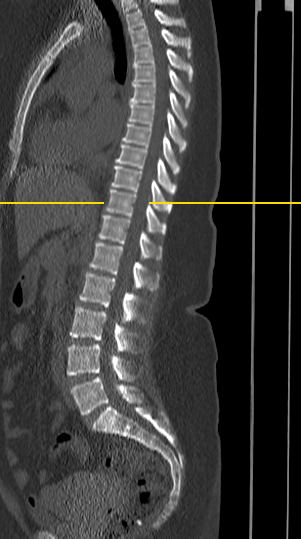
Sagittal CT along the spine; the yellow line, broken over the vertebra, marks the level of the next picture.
The line crosses the T11 vertebral body.
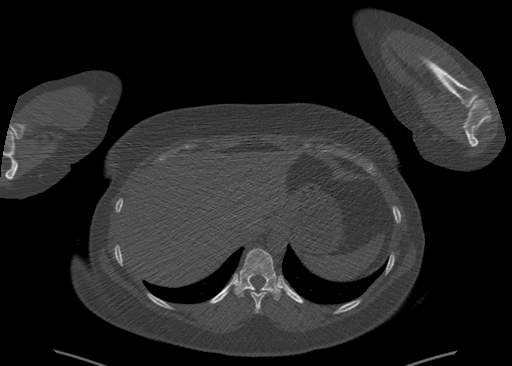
CT, axial slice, bone window.
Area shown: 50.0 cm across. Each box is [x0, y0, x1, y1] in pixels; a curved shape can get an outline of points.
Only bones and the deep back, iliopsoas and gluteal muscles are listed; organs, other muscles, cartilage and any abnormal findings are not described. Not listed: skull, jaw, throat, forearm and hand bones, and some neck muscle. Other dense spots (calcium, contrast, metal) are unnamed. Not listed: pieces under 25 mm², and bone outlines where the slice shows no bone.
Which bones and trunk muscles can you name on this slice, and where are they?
Anatomy:
- Part of T10: [251, 292, 265, 311]
- T11 vertebra: [234, 248, 280, 299]
- Left humerus: [463, 98, 491, 146]
- Right humerus: [3, 131, 18, 179]
- Left deep back muscles: [263, 297, 313, 327]
- Right deep back muscles: [201, 295, 253, 328]
- Right ribs: [115, 198, 122, 211] and [115, 245, 122, 265] and [209, 274, 238, 303] and [147, 292, 173, 308]
- Left ribs: [366, 165, 374, 173] and [392, 206, 400, 222] and [386, 252, 394, 274] and [277, 276, 303, 302] and [334, 298, 360, 313]